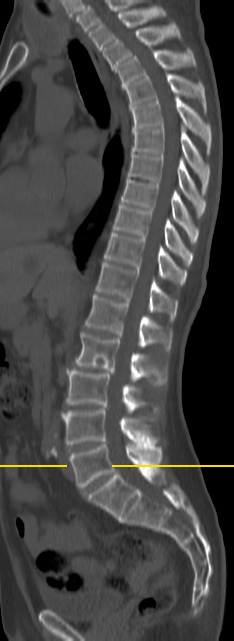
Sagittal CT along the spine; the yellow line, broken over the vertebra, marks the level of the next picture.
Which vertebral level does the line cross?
Level: L5.
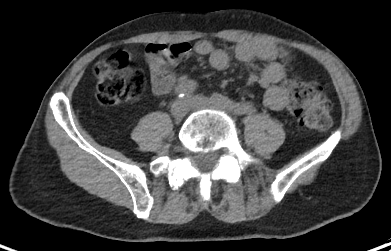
Transverse CT slice, soft-tissue window.
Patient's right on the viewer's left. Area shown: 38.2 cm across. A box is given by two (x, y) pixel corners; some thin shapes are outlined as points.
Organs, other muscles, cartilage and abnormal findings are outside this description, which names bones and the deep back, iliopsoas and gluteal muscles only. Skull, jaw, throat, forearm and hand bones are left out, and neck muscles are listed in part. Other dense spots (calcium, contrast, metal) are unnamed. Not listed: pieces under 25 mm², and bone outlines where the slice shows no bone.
| Structure | Location |
|---|---|
| L5 vertebra | (178, 110)-(250, 165) and (213, 159)-(233, 181) and (174, 164)-(196, 187) and (201, 176)-(209, 198) |
| left ilium | outline (337, 131) (340, 136) (327, 157) (301, 172) (276, 201) (272, 193) (276, 177) |
| right ilium | outline (60, 92) (68, 101) (74, 126) (91, 146) (141, 171) (152, 199) (145, 218) (134, 212) (131, 194) (120, 178) (93, 154) (81, 148) (58, 123) (50, 103) (54, 94) |
| sacrum | (150, 157)-(178, 174) |
| left deep back muscles | (214, 181)-(267, 221) |
| right deep back muscles | (154, 184)-(198, 222) |
| left gluteus medius | (296, 174)-(315, 187) |
| right gluteus medius | outline (49, 118) (74, 146) (121, 183) (129, 197) (126, 204) (88, 190) (65, 173) (47, 136) (46, 120) |
| left psoas | (243, 114)-(282, 154) |
| right psoas | (133, 113)-(172, 150) |
| right iliacus | (103, 148)-(125, 159) |